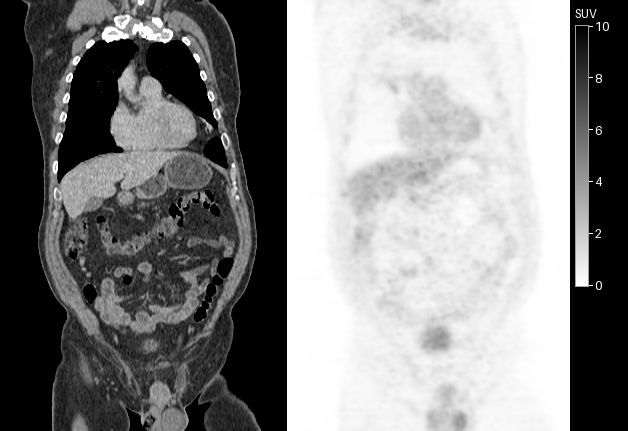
[18F]FDG PET/CT, coronal slice; left: CT; right: PET, darker meaning more uptake.
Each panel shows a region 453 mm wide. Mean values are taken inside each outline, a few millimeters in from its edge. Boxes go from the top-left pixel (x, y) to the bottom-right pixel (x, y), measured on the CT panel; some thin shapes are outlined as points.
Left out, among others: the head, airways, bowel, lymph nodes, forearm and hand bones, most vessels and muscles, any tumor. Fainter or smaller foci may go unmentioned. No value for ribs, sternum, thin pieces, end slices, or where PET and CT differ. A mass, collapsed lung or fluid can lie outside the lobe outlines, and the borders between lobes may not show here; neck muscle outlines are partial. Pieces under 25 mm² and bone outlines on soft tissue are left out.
The plane lies in the front part of the trunk.
Gallbladder (85, 197) to (103, 211): SUVmean 1.4. Liver, (60, 152) to (176, 218), SUVmean 2.5. Left lower lobe: (204, 137) to (225, 164). Right lower lobe (57, 120) to (121, 179): SUVmean 0.2. Right middle lobe, (67, 96) to (117, 128), SUVmean 0.4. Left upper lobe, (146, 41) to (216, 125), SUVmean 0.4. The right upper lobe is at (70, 39) to (134, 98), SUVmean 0.7. Pancreas at (137, 201) to (148, 207). Stomach, (136, 152) to (211, 198) and (122, 191) to (133, 203), SUVmean 1.0. The myocardium is at (155, 101) to (197, 145), SUVmean 1.8. Right atrium (109, 101) to (137, 147): SUVmean 1.8. The left ventricle is at (170, 111) to (192, 138), SUVmean 2.2. Right ventricle (132, 92) to (181, 149): SUVmean 1.9. Aorta, (118, 64) to (138, 102), SUVmean 1.7. The portal and splenic vein is at (115, 174) to (122, 181). The pulmonary artery is at (139, 77) to (159, 93), SUVmean 1.7. Left clavicle: (152, 19) to (161, 27). The right clavicle is at (114, 15) to (128, 29), SUVmean 1.8. Sternum: (132, 24) to (156, 38). The right ribs are at (101, 28) to (115, 42) and (85, 39) to (93, 48) and (73, 56) to (79, 65) and (66, 73) to (72, 81) and (63, 94) to (69, 102) and (59, 112) to (65, 121) and (56, 133) to (61, 141) and (52, 161) to (56, 173) and (54, 187) to (59, 198). Left ribs at (163, 30) to (171, 42) and (182, 37) to (189, 44) and (193, 54) to (199, 61) and (200, 71) to (206, 80) and (207, 92) to (213, 100) and (213, 109) to (220, 119) and (222, 133) to (228, 147) and (232, 163) to (234, 168).
Further areas of uptake in the abdomen or pelvis: (151, 334) to (156, 338) and (152, 343) to (158, 346); highest among them: peak SUV 4.3 in this picture.